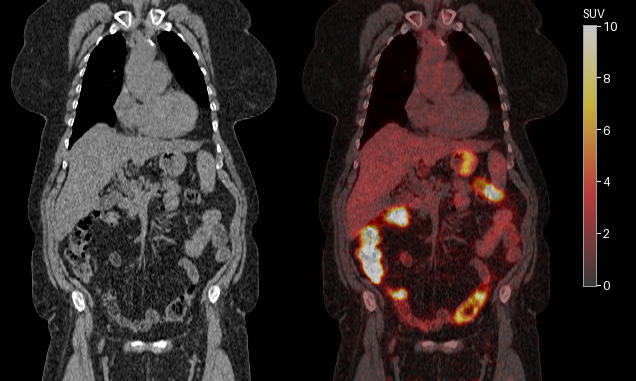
18F-FDG PET/CT, coronal view; left: CT; right: fused PET/CT.
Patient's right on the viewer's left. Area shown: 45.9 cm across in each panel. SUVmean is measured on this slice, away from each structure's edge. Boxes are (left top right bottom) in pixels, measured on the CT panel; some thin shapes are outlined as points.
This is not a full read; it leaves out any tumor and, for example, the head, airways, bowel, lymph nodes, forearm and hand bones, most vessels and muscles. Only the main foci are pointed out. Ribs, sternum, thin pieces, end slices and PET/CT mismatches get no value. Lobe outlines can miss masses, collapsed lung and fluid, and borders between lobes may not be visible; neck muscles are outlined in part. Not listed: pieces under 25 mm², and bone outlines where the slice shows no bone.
The plane lies in the middle of the trunk.
| Structure | Location | Uptake |
|---|---|---|
| gallbladder | (95 195 115 209) | SUVmean 1.3 |
| liver | outline 98,122 103,122 115,133 126,137 155,137 163,141 178,141 188,146 188,149 178,149 177,147 163,149 144,160 137,172 129,166 131,159 126,160 125,164 117,166 110,179 98,191 99,200 97,204 86,215 81,217 66,235 58,239 54,210 57,197 67,179 70,148 76,139 | SUVmean 2.1 |
| right lower lobe | outline 93,120 96,121 92,123 87,129 83,130 69,147 69,139 73,131 80,130 85,124 88,124 | - |
| right middle lobe | (73 90 119 130) | SUVmean 0.3 |
| left upper lobe | (158 32 208 108) | SUVmean 0.3 |
| right upper lobe | (81 34 125 93) | SUVmean 0.3 |
| pancreas | (128 195 142 219) and (161 175 179 192) and (144 180 150 190) | SUVmean 1.5 |
| spleen | (196 150 215 192) | SUVmean 1.8 |
| stomach | (158 148 186 175) | SUVmean 4.4; within 1 cm of its outline or inside it: peak SUV 7.3 in this picture |
| myocardium | (153 90 198 134) | SUVmean 0.9 |
| right atrium | (112 88 141 130) | SUVmean 1.2 |
| left ventricle | (167 96 193 129) | SUVmean 1.1 |
| right ventricle | (139 103 177 136) | SUVmean 1.2 |
| aorta | (126 41 155 100) | SUVmean 1.4 |
| right femoral artery | (98 340 103 350) | - |
| portal and splenic vein | outline 117,167 121,167 122,175 125,176 126,180 139,186 142,191 149,191 156,182 159,184 158,189 148,200 143,200 141,194 134,194 121,185 117,177 | SUVmean 1.1 |
| pulmonary artery | (149 62 169 93) | SUVmean 1.2 |
| left iliopsoas | (205 306 212 322) | - |
| right iliopsoas | (83 312 91 335) | - |
| left ilium | (208 285 218 301) | - |
| left pubic bone near the pubic tubercle | (154 340 165 346) | - |
| right ilium | (72 291 83 311) | SUVmean 1.5 |
| right pubic bone near the pubic tubercle | (131 342 141 346) | - |
| left clavicle | (150 9 163 25) | SUVmean 1.5 |
| right clavicle | (115 11 130 27) | SUVmean 1.4 |
| right ribs | (109 24 116 33) and (96 38 101 44) and (84 54 89 61) and (79 69 84 76) and (76 84 80 91) and (73 101 77 108) and (68 118 73 125) and (64 139 67 145) and (62 161 66 166) | - |
| left ribs | (163 23 170 31) and (177 34 183 40) and (193 53 198 59) and (201 68 204 74) and (206 86 210 95) and (210 103 215 110) and (212 120 216 129) and (217 145 219 151) and (217 161 221 168) | - |
There is increased uptake outside the named organs at (98 289 115 299) and (192 285 194 288) (highest among them: peak above SUV 10, the top of the scale). Uptake is also increased at (65 223 92 284), (162 289 195 324), (181 178 213 202) and (93 206 116 226) (highest among them: peak above SUV 10, the top of the scale).